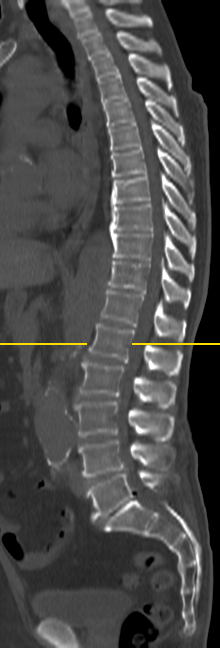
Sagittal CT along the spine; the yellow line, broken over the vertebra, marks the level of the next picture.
The line runs through the body of L1.
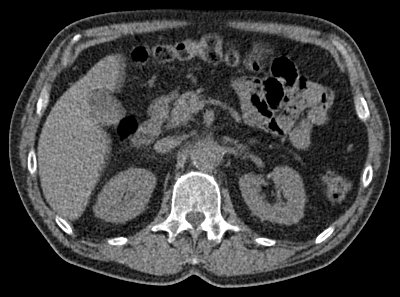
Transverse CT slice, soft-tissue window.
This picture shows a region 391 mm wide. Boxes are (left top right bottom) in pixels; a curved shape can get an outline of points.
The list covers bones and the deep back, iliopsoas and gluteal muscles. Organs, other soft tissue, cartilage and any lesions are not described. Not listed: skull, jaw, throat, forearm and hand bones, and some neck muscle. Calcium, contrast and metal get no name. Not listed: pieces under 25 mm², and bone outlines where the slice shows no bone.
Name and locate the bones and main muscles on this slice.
Anatomy:
L1 vertebra: (152 172 239 242)
Left 9th rib: (357 98 368 118)
Left 10th rib: (363 165 372 184)
Left 11th rib: (316 227 333 241)
Left 12th rib: (257 238 275 244)
Right 10th rib: (28 150 36 172)
Right 11th rib: (55 216 71 232)
Right 12th rib: (108 238 125 244)
Left deep back muscles: (202 235 282 272)
Right deep back muscles: (112 236 188 270)